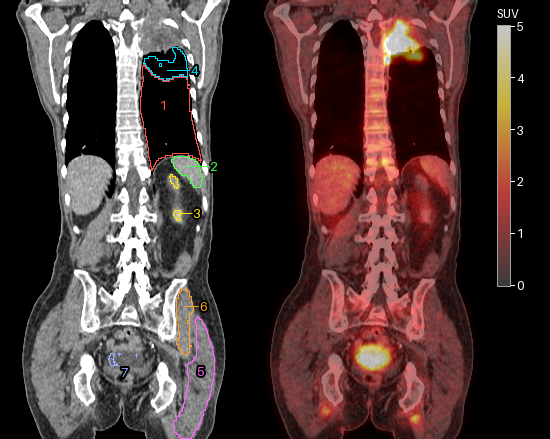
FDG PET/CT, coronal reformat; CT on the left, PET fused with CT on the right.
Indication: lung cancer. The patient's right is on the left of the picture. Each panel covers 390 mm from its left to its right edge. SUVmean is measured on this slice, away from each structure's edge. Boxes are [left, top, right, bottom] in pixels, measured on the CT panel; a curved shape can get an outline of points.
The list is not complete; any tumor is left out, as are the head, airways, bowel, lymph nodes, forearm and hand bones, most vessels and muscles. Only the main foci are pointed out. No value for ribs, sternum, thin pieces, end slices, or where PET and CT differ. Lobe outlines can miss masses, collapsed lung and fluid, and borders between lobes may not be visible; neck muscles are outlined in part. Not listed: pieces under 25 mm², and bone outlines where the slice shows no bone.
The plane lies in the back part of the trunk.
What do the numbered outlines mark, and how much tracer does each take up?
1: left lower lobe, SUVmean 0.4, well below the liver
2: spleen, SUVmean 1.7, similar to the liver
3: left kidney
4: left upper lobe, SUVmean 0.5, well below the liver
5: left gluteus maximus, SUVmean 0.7
6: left gluteus medius, SUVmean 0.8
7: urinary bladder
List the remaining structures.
Liver: [68, 156, 111, 213]; SUVmean 1.9
Right lower lobe: [65, 75, 116, 170] and [108, 184, 112, 196]; SUVmean 0.4, well below the liver
Right upper lobe: [66, 23, 114, 100]; SUVmean 0.3, well below the liver
Left deep back muscles: [129, 0, 145, 16]; SUVmean 1.0
Right deep back muscles: [104, 0, 121, 18]; SUVmean 0.9
Right gluteus maximus: [32, 306, 74, 430]; SUVmean 0.7
Right gluteus medius: [63, 278, 83, 346]; SUVmean 0.8
Left ilium: [160, 280, 185, 339]; SUVmean 1.4
Left hip bone: [151, 362, 175, 412]; SUVmean 1.0
Right ilium: [74, 270, 95, 331]; SUVmean 1.2
Right hip bone: [73, 355, 94, 404]; SUVmean 0.9
Sacrum: [96, 287, 140, 327] and [139, 295, 161, 333]; SUVmean 1.3
Left scapula: outline 207,0 219,1 200,24 203,43 203,78 199,87 198,81 201,78 203,63 203,49 199,30 196,23 186,22 186,19 182,16 182,11 186,13 189,19 197,21 201,18; SUVmean 1.1
Right scapula: outline 34,4 39,4 40,18 49,32 55,34 63,26 67,26 65,31 51,39 50,65 54,89 59,98 58,102 56,102 52,91 48,59 49,39 41,31 38,24 26,14 26,9; SUVmean 0.8
Vertebrae (parts of 17 levels): [123, 0, 128, 3] and [120, 9, 132, 20] and [108, 19, 123, 31] and [131, 19, 144, 29] and [118, 32, 139, 52] and [117, 53, 137, 68] and [117, 68, 135, 82] and [117, 83, 136, 97] and [117, 99, 137, 112] and [115, 114, 140, 128] and [117, 131, 142, 147] and [118, 146, 144, 164] and [119, 167, 126, 179] and [137, 167, 146, 179] and [117, 188, 128, 205] and [139, 188, 148, 203] and outline 123,204 123,209 127,216 132,218 138,216 143,206 145,206 149,214 156,214 156,220 145,220 143,218 141,235 137,234 135,225 131,224 130,232 126,237 124,234 124,219 110,220 110,214 118,214 and [117, 227, 148, 260] and [106, 235, 112, 241] and [152, 236, 157, 243] and outline 121,251 123,264 126,266 131,263 136,263 137,265 139,263 141,265 143,253 146,253 149,267 148,269 145,265 142,266 142,284 137,279 134,269 131,270 130,277 124,284 122,277 124,268 122,265 117,267 and [113, 274, 130, 295] and outline 145,276 148,278 148,284 151,288 145,288 144,294 141,297 138,294 134,283 136,283 140,289 145,282; SUVmean 1.7
Right ribs: [102, 21, 109, 29] and [72, 23, 83, 33] and [112, 36, 117, 44] and [65, 41, 71, 52] and [115, 49, 117, 55] and [65, 56, 69, 65] and [63, 75, 67, 85] and [62, 94, 65, 106] and [63, 113, 67, 125] and [62, 139, 64, 147] and [62, 165, 65, 175] and [65, 193, 69, 203] and [74, 225, 78, 232]
Left ribs: [162, 19, 177, 27] and [182, 39, 189, 48] and [187, 54, 192, 65] and [190, 71, 193, 82] and [190, 88, 194, 100] and [192, 109, 196, 123] and [196, 133, 201, 143] and [202, 161, 205, 173] and [146, 169, 150, 177] and [203, 197, 205, 209] and [196, 225, 198, 230]
On PET there is increased uptake at [109, 347, 138, 369], in or next to the urinary bladder (peak above SUV 5, the top of the scale).
Increased uptake in the chest, left of the midline, next to the left upper lobe and the spine covers [136, 19, 173, 65] (peak above SUV 5, the top of the scale). There is a focus of increased uptake in the chest, near the midline, next to the spine (peak SUV 2.7 in this picture), at [134, 32, 135, 35]. At the edge of a vertebra, degenerative change or muscle can take up FDG; infection, inflammation or a tumor can look the same.